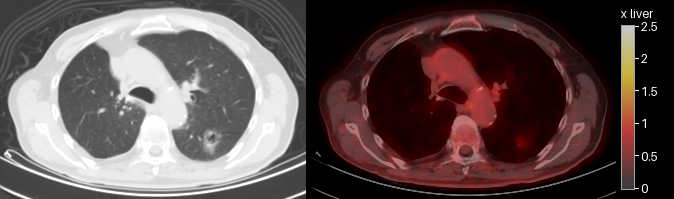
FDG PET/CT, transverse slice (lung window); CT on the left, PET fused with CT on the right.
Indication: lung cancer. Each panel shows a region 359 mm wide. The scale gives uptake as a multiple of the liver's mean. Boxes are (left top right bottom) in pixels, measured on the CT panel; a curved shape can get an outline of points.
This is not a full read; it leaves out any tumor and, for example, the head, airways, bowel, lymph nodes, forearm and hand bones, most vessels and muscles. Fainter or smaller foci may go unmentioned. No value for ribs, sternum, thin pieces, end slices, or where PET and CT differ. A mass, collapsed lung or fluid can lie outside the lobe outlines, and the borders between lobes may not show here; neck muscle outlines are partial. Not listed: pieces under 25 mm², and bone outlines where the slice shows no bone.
Thoracic level.
[{"structure": "lower lobe of the left lung", "location": "(172 119 243 162)", "uptake": "about 0.3 x liver"}, {"structure": "lower lobe of the right lung", "location": "(121 127 139 152) and (77 140 98 157)"}, {"structure": "upper lobe of the left lung", "location": "(137 30 254 131)", "uptake": "about 0.2 x liver"}, {"structure": "upper lobe of the right lung", "location": "(58 43 144 158)", "uptake": "about 0.2 x liver"}, {"structure": "aorta", "location": "outline 135,49 145,50 161,64 167,90 175,91 184,103 185,118 180,125 168,125 160,115 160,98 166,89 143,83 128,70 128,54", "uptake": "about 0.7 x liver"}, {"structure": "left paraspinal muscles", "location": "(160 163 181 175)"}, {"structure": "right paraspinal muscles", "location": "(126 163 151 176)", "uptake": "about 0.4 x liver"}, {"structure": "left scapula", "location": "outline 267,122 273,123 273,127 261,137 256,148 240,161 226,168 229,163 242,158 255,146 262,132 263,125"}, {"structure": "right scapula", "location": "outline 37,123 44,123 47,126 53,144 68,158 83,164 85,168 71,162 56,150 48,137 36,127"}, {"structure": "sternum", "location": "(132 17 172 34)"}, {"structure": "vertebrae (parts of two levels)", "location": "(130 118 176 165) and (153 166 157 173)", "uptake": "about 0.7 x liver"}, {"structure": "right ribs", "location": "(81 31 107 48) and (52 76 58 89) and (53 106 57 120) and (65 135 72 148) and (83 158 97 168)"}, {"structure": "left ribs", "location": "(244 61 253 74) and (256 89 260 104) and (248 117 255 131) and (227 144 241 160)"}]